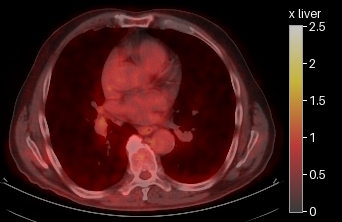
18F-FDG PET/CT, axial view; PET fused with CT.
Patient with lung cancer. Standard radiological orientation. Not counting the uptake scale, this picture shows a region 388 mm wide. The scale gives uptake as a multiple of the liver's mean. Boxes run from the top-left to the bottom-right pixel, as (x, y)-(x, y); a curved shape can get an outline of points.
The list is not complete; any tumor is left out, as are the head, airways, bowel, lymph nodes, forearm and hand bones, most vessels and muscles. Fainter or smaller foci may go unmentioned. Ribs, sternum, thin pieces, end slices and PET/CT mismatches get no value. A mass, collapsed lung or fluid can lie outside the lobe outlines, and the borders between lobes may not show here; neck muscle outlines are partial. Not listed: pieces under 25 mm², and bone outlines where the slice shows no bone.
Chest.
The lower lobe of the left lung is at (161, 126)-(231, 182), about 0.4 x liver. The lower lobe of the right lung is at (55, 124)-(135, 190), about 0.4 x liver. The middle lobe of the right lung is at (46, 40)-(113, 135), about 0.3 x liver. Upper lobe of the left lung, (149, 29)-(234, 134), about 0.3 x liver. Upper lobe of the right lung: outline (107, 28) (112, 30) (124, 28) (125, 31) (114, 43) (95, 39) (63, 51) (84, 33) and (48, 120)-(78, 152). Left atrium, (125, 93)-(165, 121), about 0.8 x liver. The right atrium is at (101, 53)-(117, 88), about 0.7 x liver. Aorta (114, 65)-(145, 89) and (151, 130)-(174, 154): about 0.8 x liver. The right ventricular outflow tract where it becomes the main pulmonary artery is at (129, 40)-(165, 71), about 0.6 x liver. The left paraspinal muscles are at (149, 187)-(178, 201), about 0.4 x liver. Right paraspinal muscles, (113, 189)-(141, 203), about 0.6 x liver. Left scapula at outline (252, 131) (255, 131) (258, 134) (256, 141) (245, 160) (237, 166) (237, 164) (245, 157) (247, 153). The right scapula is at outline (28, 137) (36, 146) (41, 159) (47, 167) (43, 166) (33, 153) (27, 143). The sternum is at (120, 15)-(150, 26). Vertebrae (parts of two levels) (120, 145)-(170, 194) and (142, 187)-(148, 199): about 0.8 x liver. The right ribs are at (43, 73)-(50, 100) and (39, 115)-(48, 137) and (47, 149)-(61, 175) and (127, 169)-(132, 176) and (73, 188)-(104, 197). Left ribs at outline (191, 29) (211, 42) (218, 49) (222, 56) (221, 57) (206, 42) (192, 34) and (231, 75)-(239, 95) and (235, 108)-(241, 125) and (226, 140)-(237, 169) and outline (159, 168) (167, 178) (176, 183) (194, 185) (209, 180) (211, 184) (206, 188) (197, 190) (174, 188) (169, 181) (158, 175).